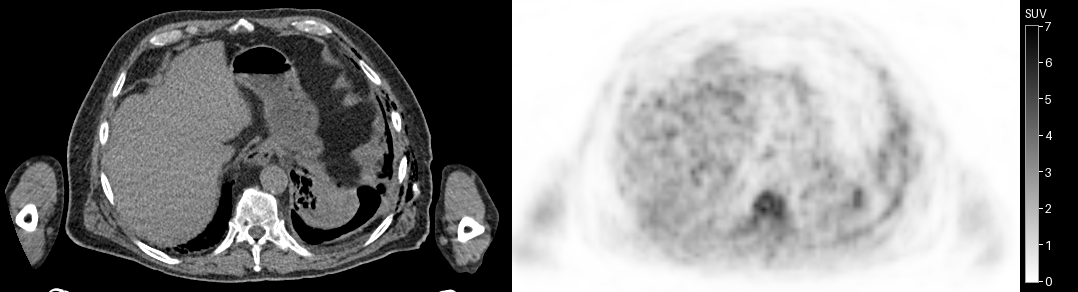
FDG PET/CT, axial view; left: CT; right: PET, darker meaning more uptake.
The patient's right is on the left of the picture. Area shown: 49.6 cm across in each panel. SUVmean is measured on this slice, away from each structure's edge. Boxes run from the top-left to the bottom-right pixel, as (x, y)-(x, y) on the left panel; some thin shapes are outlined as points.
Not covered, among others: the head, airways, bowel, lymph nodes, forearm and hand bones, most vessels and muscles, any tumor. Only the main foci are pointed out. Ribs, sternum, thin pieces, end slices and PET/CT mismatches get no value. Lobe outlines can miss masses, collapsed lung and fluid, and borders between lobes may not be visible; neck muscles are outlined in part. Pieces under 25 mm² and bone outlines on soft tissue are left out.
Level of the lung bases and upper abdomen.
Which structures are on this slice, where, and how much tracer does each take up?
Structures:
- Liver: (106, 42)-(253, 245); SUVmean 2.1
- Left lower lobe: outline (379, 184) (384, 189) (378, 194) (379, 204) (363, 223) (317, 243) (308, 242) (298, 235) (292, 222) (292, 210) (314, 231) (336, 229) (356, 214) (360, 206) (357, 190) (365, 186) (376, 191) and (300, 177)-(310, 191) and (291, 171)-(298, 182)
- Right lower lobe: outline (226, 182) (231, 183) (231, 208) (222, 236) (207, 247) (181, 252) (181, 245) (196, 239) (214, 219) (221, 189)
- Left upper lobe: (378, 132)-(391, 176)
- Stomach: (229, 45)-(320, 156); SUVmean 1.3, below the liver
- Aorta: (260, 165)-(288, 193); SUVmean 1.4, below the liver
- Inferior vena cava: (215, 143)-(231, 162); SUVmean 1.6, below the liver
- Left deep back muscles: (261, 246)-(310, 270); SUVmean 1.2
- Right deep back muscles: (206, 246)-(251, 270); SUVmean 1.3
- Left humerus: (458, 216)-(483, 242); SUVmean 0.9
- Right humerus: (16, 204)-(37, 231); SUVmean 1.8
- Vertebrae (parts of two levels): (235, 189)-(285, 248) and (252, 245)-(260, 262); SUVmean 4.3
- Right ribs: (114, 74)-(123, 96) and (100, 123)-(106, 144) and (101, 174)-(113, 204) and (215, 222)-(236, 252) and (138, 243)-(179, 262)
- Left ribs: (360, 62)-(379, 84) and (392, 112)-(400, 130) and (398, 157)-(405, 182) and (365, 216)-(391, 245) and (277, 222)-(310, 255)
Focal uptake in the lower chest or upper abdomen, left of the midline, at (343, 191)-(347, 205): peak SUV 4.4 in this picture. A focus of increased uptake lies in the chest, left of the midline, next to the left lower lobe, at (372, 192)-(388, 215); peak SUV 3.7 in this picture. There is a focus of increased uptake in the lower chest or upper abdomen, left of the midline, next to a left rib (peak SUV 3.4 in this picture), at (377, 121)-(395, 145). There is a focus of increased uptake at the edge of the left upper lobe (peak SUV 3.3 in this picture), at (388, 145)-(394, 156). There is a focus of increased uptake in the lower chest or upper abdomen, left of the midline (peak SUV 3.3 in this picture), at (367, 155)-(375, 170). A focus of increased uptake lies in the chest, left of the midline, next to the left upper lobe and a left rib, at (392, 168)-(393, 181); peak SUV 2.9 in this picture.